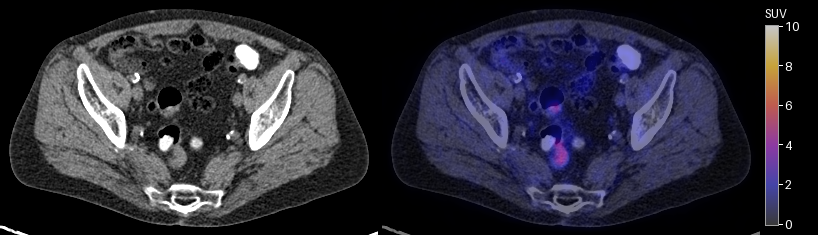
[18F]FDG PET/CT, transverse slice; CT on the left, PET fused with CT on the right.
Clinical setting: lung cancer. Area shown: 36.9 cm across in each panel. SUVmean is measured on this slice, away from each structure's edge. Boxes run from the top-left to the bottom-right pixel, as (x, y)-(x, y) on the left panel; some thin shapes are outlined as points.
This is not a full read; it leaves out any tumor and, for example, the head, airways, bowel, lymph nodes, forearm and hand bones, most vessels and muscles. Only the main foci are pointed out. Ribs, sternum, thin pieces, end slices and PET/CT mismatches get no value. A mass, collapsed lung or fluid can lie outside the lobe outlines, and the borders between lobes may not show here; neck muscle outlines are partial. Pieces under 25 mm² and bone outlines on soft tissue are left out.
The slice passes through the pelvis.
| Structure | Location | Uptake |
|---|---|---|
| left external iliac artery | (238, 73)-(246, 83) | - |
| right external iliac artery | (130, 73)-(138, 82) | - |
| left external iliac vein | (233, 92)-(243, 106) | - |
| right iliac vein | (132, 84)-(143, 100) | - |
| left gluteus maximus | outline (302, 153) (320, 153) (324, 162) (308, 174) (273, 186) (237, 208) (225, 206) (225, 198) (256, 170) | SUVmean 0.6 |
| right gluteus maximus | outline (45, 147) (69, 150) (115, 170) (134, 181) (146, 200) (143, 205) (135, 205) (104, 186) (55, 168) (45, 159) | SUVmean 0.6 |
| left gluteus medius | outline (316, 78) (328, 86) (331, 95) (335, 132) (331, 145) (262, 160) (267, 150) (309, 117) (312, 106) (310, 87) | SUVmean 0.7 |
| right gluteus medius | outline (48, 72) (57, 75) (60, 100) (67, 114) (78, 126) (94, 135) (109, 150) (110, 157) (75, 146) (50, 145) (42, 140) (36, 123) (42, 81) | SUVmean 0.7 |
| left gluteus minimus | outline (302, 75) (312, 76) (308, 105) (300, 120) (275, 138) (276, 130) (292, 111) (296, 83) | SUVmean 0.8 |
| right gluteus minimus | outline (61, 66) (69, 67) (80, 102) (103, 134) (96, 134) (79, 122) (71, 111) (62, 89) | SUVmean 0.7 |
| left iliopsoas | (242, 54)-(297, 108) | SUVmean 1.0 |
| right iliopsoas | outline (81, 50) (123, 76) (129, 89) (123, 105) (116, 105) (105, 95) (88, 67) (76, 57) | SUVmean 1.0 |
| left ilium | (248, 70)-(294, 149) | SUVmean 0.9 |
| right ilium | (78, 64)-(124, 148) | SUVmean 0.9 |
| sacrum | (145, 184)-(223, 212) | SUVmean 0.6 |